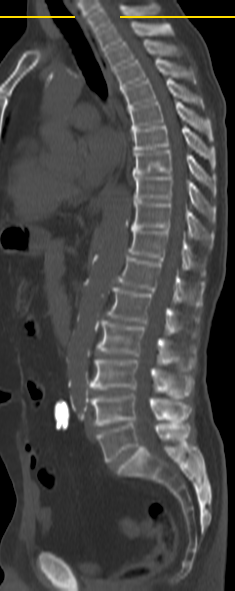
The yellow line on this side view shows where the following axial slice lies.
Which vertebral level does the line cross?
Level: T1.
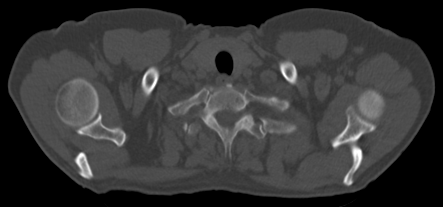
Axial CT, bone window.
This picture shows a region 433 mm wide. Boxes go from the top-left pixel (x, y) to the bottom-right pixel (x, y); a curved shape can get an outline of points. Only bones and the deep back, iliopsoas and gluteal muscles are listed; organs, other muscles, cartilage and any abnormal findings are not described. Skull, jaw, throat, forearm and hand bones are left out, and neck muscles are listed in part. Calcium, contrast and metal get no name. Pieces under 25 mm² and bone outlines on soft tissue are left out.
| Structure | Location |
|---|---|
| T1 vertebra | (199, 90) to (245, 157) |
| part of T2 | (242, 115) to (265, 138) and (186, 124) to (199, 134) |
| left 1st rib | (251, 95) to (288, 110) |
| left 2nd rib | (261, 118) to (295, 132) |
| right 1st rib | outline (202, 90) (206, 92) (204, 99) (192, 105) (183, 114) (174, 115) (168, 109) |
| left clavicle | (279, 60) to (297, 84) |
| right clavicle | (141, 65) to (159, 97) |
| left humerus | (354, 89) to (384, 122) |
| right humerus | (56, 78) to (99, 128) |
| left scapula | outline (352, 104) (376, 125) (359, 137) (357, 144) (362, 161) (352, 182) (346, 185) (343, 178) (352, 163) (351, 154) (344, 145) (335, 149) (331, 139) (346, 126) (346, 111) |
| right scapula | (75, 112) to (126, 146) and (74, 152) to (93, 179) |
| left deep back muscles | (234, 133) to (262, 164) |
| right deep back muscles | (189, 130) to (219, 161) |